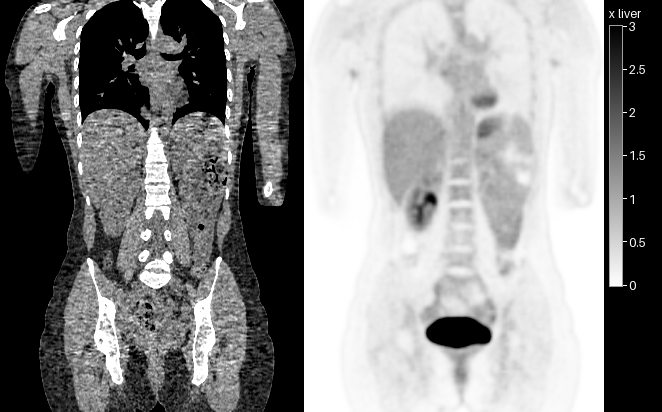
PET/CT with FDG, coronal slice; left: CT; right: PET, darker meaning more uptake.
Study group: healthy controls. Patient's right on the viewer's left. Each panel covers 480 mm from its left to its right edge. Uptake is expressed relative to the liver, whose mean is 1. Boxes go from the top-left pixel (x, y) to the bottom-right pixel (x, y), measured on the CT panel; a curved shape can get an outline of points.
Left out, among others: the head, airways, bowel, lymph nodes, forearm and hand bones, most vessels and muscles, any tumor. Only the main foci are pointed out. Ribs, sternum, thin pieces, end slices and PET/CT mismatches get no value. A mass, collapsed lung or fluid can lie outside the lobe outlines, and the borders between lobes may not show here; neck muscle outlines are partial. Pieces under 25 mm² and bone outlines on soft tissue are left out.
The plane lies in the middle of the trunk.
Outlined structures:
Right adrenal: (137, 157) to (141, 166)
Left kidney: (172, 148) to (202, 200); about 1.0 x liver
Right kidney: (100, 172) to (140, 237); about 1.3 x liver
Liver: (82, 110) to (143, 209); here 1.0 times the whole liver's mean
Lower lobe of the left lung: (172, 63) to (226, 124); about 0.3 x liver
Lower lobe of the right lung: (79, 62) to (148, 129); about 0.3 x liver
Middle lobe of the right lung: (87, 57) to (125, 75)
Upper lobe of the left lung: (161, 0) to (225, 74); about 0.2 x liver
Upper lobe of the right lung: (79, 1) to (146, 64); about 0.2 x liver
Pancreas: (197, 154) to (202, 157)
Spleen: (192, 119) to (226, 160) and (192, 114) to (202, 119); about 0.8 x liver
Stomach with its contents: (172, 117) to (202, 141); about 1.4 x liver
Left atrium: (142, 70) to (170, 87)
Aorta: (161, 97) to (173, 137) and (161, 40) to (176, 52); about 0.8 x liver
Left iliac vein: (169, 277) to (182, 291)
Pulmonary artery: (126, 60) to (140, 65) and (172, 45) to (179, 53)
Left gluteus maximus: (208, 305) to (245, 408); about 0.2 x liver
Right gluteus maximus: (65, 321) to (102, 411); about 0.3 x liver
Left gluteus medius: (214, 262) to (237, 333); about 0.2 x liver
Right gluteus medius: (66, 262) to (92, 338); about 0.3 x liver
Left gluteus minimus: (213, 311) to (219, 329)
Right gluteus minimus: (90, 296) to (97, 333)
Left psoas muscle: (170, 186) to (188, 263); about 0.2 x liver
Left iliopsoas muscle: (190, 267) to (213, 303); about 0.2 x liver
Right psoas muscle: (117, 189) to (144, 276); about 0.2 x liver
Right iliopsoas muscle: (94, 265) to (120, 303); about 0.2 x liver
Left iliac bone, acetabulum and ischium: outline (218, 257) (221, 258) (219, 272) (212, 287) (209, 306) (214, 342) (206, 355) (207, 374) (202, 382) (196, 385) (192, 383) (192, 375) (194, 374) (192, 343) (194, 342) (194, 331) (196, 330) (194, 305) (210, 292) (215, 276) (215, 262); about 0.5 x liver
Right iliac bone, acetabulum and ischium: outline (87, 258) (92, 262) (97, 288) (114, 306) (113, 324) (116, 342) (118, 343) (118, 366) (122, 378) (120, 383) (115, 383) (112, 380) (109, 369) (106, 366) (106, 356) (98, 349) (94, 338) (98, 320) (98, 296) (89, 272) (89, 265) (86, 263); about 0.5 x liver
Sacrum: (142, 273) to (169, 286); about 0.8 x liver
Left humerus: (264, 182) to (271, 195)
Left scapula: outline (219, 0) (224, 0) (232, 6) (243, 3) (242, 18) (244, 25) (242, 28) (235, 27) (235, 12) and (247, 0) to (261, 2); about 0.4 x liver
Right scapula: (53, 16) to (72, 40) and (35, 4) to (49, 12); about 0.4 x liver
Vertebrae (parts of 10 levels): (141, 0) to (160, 17) and (147, 18) to (158, 30) and (152, 29) to (155, 36) and (148, 132) to (159, 141) and (145, 145) to (165, 162) and (145, 164) to (168, 182) and (145, 185) to (169, 204) and (145, 207) to (168, 219) and (141, 230) to (149, 239) and (164, 230) to (169, 239) and (139, 251) to (147, 261) and (145, 252) to (171, 270); about 0.9 x liver
Right ribs: (135, 3) to (139, 6) and (86, 10) to (94, 18) and (76, 28) to (81, 37) and (74, 44) to (79, 53) and (74, 59) to (77, 69) and (74, 78) to (77, 88) and (74, 95) to (78, 106) and (77, 113) to (80, 125) and (77, 133) to (80, 146) and (78, 163) to (81, 173) and (86, 196) to (88, 204)
Left ribs: (161, 0) to (165, 3) and (203, 0) to (212, 8) and (219, 16) to (224, 24) and (223, 34) to (228, 43) and (225, 50) to (228, 59) and (227, 69) to (231, 81) and (227, 89) to (231, 100) and (225, 107) to (228, 118) and (225, 126) to (228, 137) and (229, 152) to (231, 163) and (225, 191) to (228, 198)
On PET there is increased uptake at (112, 194) to (131, 222), in or next to the right kidney (peak above the display maximum of 3 x liver).
Further areas of uptake in the abdomen or pelvis: (122, 317) to (186, 348); peak above the display maximum of 3 x liver.